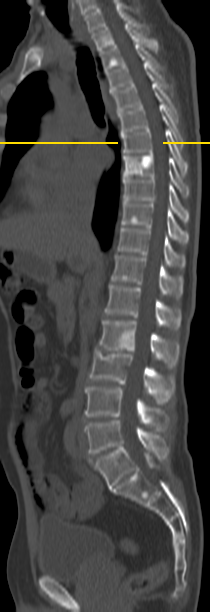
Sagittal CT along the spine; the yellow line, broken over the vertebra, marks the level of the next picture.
The line runs through the body of T7.
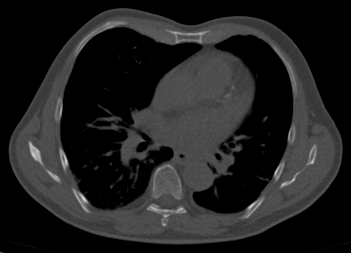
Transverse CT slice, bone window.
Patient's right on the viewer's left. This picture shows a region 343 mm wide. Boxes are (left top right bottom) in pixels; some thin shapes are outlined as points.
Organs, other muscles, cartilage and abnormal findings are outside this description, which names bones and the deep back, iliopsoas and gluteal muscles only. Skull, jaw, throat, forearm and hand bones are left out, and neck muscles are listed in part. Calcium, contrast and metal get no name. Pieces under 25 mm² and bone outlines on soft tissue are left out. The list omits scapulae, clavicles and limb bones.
Labeled structures:
Part of T6: (161 219 166 224)
T7 vertebra: (153 165 181 200) and (147 205 186 217)
Left 4th rib: (274 48 296 95)
Left 5th rib: (287 127 294 144)
Left 6th rib: (274 162 283 181)
Left 7th rib: (238 197 263 218)
Right 4th rib: (73 22 122 56)
Right 5th rib: (55 99 62 121)
Right 6th rib: (60 148 68 170)
Right 7th rib: (73 190 89 212)
Sternum: (172 31 204 42)
Left deep back muscles: (170 216 208 230)
Right deep back muscles: (129 213 160 229)